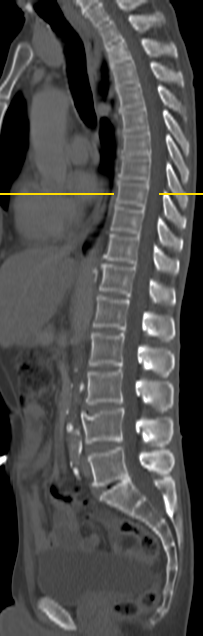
Sagittal CT along the spine; the yellow line, broken over the vertebra, marks the level of the next picture.
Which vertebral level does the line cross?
The line crosses the T9 vertebral body.
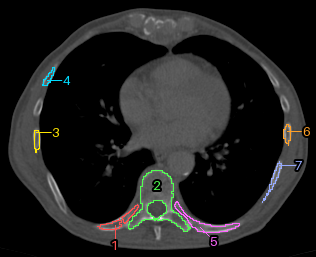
CT, axial slice, bone window.
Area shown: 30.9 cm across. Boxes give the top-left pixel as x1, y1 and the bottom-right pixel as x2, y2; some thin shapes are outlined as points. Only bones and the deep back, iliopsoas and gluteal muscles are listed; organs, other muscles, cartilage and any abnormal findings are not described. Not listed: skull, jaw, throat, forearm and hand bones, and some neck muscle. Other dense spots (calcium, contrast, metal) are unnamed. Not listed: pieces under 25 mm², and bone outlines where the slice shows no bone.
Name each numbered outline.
1: right rib 9
2: T9
3: right rib 7
4: right rib 5
5: left rib 9
6: left rib 7
7: left rib 8
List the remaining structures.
Part of T8: x1=154 y1=226 x2=159 y2=239
Left rib 5: x1=263 y1=67 x2=279 y2=86
Left rib 6: x1=280 y1=96 x2=288 y2=111
Right rib 6: x1=34 y1=99 x2=42 y2=115
Right rib 8: x1=48 y1=173 x2=65 y2=212
Sternum: x1=150 y1=24 x2=165 y2=31
Left paraspinal muscles: x1=162 y1=226 x2=199 y2=245
Right paraspinal muscles: x1=120 y1=226 x2=151 y2=242